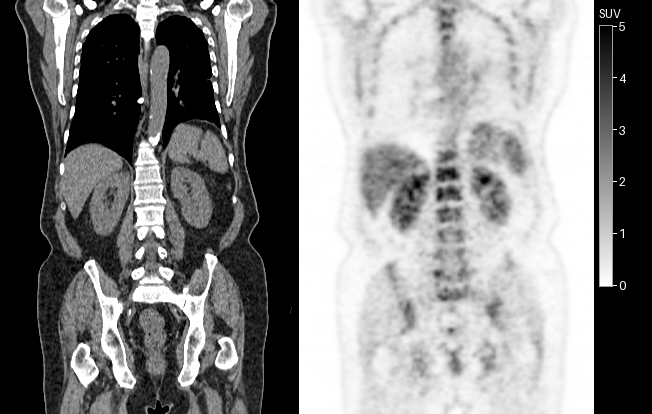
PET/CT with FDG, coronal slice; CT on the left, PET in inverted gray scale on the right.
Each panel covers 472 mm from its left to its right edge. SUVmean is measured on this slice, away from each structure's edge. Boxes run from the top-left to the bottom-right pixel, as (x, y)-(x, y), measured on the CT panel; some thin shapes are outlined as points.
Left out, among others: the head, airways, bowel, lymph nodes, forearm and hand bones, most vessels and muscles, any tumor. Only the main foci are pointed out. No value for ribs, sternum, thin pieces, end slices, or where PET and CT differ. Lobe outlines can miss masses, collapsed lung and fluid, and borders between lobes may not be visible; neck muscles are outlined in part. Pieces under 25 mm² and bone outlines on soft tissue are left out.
The plane lies in the back part of the trunk.
Structures:
Left kidney: (171, 167)-(211, 228); SUVmean about 2.6, similar to the liver
Right kidney: (89, 170)-(129, 233); SUVmean about 3.0, above the liver
Liver: (61, 144)-(122, 218); SUVmean about 2.4
Left lower lobe: (162, 56)-(218, 145); SUVmean about 0.7, well below the liver
Right lower lobe: (66, 64)-(140, 162); SUVmean about 0.5, well below the liver
Left upper lobe: (156, 15)-(211, 83); SUVmean about 0.5, well below the liver
Right upper lobe: (77, 15)-(138, 96); SUVmean about 0.5, well below the liver
Spleen: (168, 124)-(227, 171); SUVmean about 2.1, similar to the liver
Aorta: (148, 45)-(169, 143); SUVmean about 1.6, below the liver
Left gluteus medius: (210, 264)-(240, 336); SUVmean about 0.8
Right gluteus medius: (61, 270)-(91, 349); SUVmean about 0.8
Left gluteus minimus: (207, 311)-(214, 332)
Right gluteus minimus: (88, 305)-(100, 342)
Left psoas: (165, 199)-(183, 258); SUVmean about 0.7
Left iliacus: (190, 272)-(206, 289); SUVmean about 1.0
Right psoas: (116, 204)-(131, 263); SUVmean about 0.9
Right iliacus: (99, 270)-(117, 295); SUVmean about 0.9
Left ilium, acetabulum and ischium: outline (207, 253) (216, 257) (216, 263) (203, 302) (204, 344) (197, 354) (198, 368) (192, 383) (181, 387) (177, 377) (184, 364) (184, 343) (190, 327) (190, 318) (183, 310) (184, 298) (187, 294) (199, 296) (205, 289) (208, 278) (207, 259) (205, 258); SUVmean about 1.6
Right ilium, acetabulum and ischium: outline (92, 259) (98, 272) (101, 291) (105, 296) (115, 298) (120, 309) (115, 320) (115, 327) (124, 348) (126, 368) (129, 369) (131, 376) (134, 378) (131, 389) (119, 385) (113, 374) (112, 360) (101, 346) (101, 305) (94, 285) (84, 267) (85, 262); SUVmean about 1.6
Sacrum: (132, 285)-(182, 306); SUVmean about 2.5
Left clavicle: (201, 0)-(212, 8)
Right clavicle: (84, 0)-(95, 8)
Left femur: (215, 337)-(236, 370); SUVmean about 0.4
Right femur: (71, 343)-(97, 387); SUVmean about 0.4
Left humerus: (226, 0)-(251, 21); SUVmean about 0.4
Right humerus: (43, 0)-(67, 18); SUVmean about 0.3
Left scapula: (224, 9)-(240, 104) and (212, 6)-(219, 16); SUVmean about 1.4
Right scapula: (52, 7)-(70, 104) and (75, 6)-(81, 14); SUVmean about 1.3
Vertebrae (parts of 12 levels): (139, 0)-(157, 5) and (136, 6)-(156, 20) and (139, 22)-(153, 35) and (142, 34)-(151, 40) and (140, 142)-(147, 145) and (136, 148)-(156, 164) and (134, 165)-(161, 183) and (133, 185)-(164, 203) and (135, 206)-(162, 224) and (137, 227)-(147, 239) and (151, 227)-(163, 237) and (135, 247)-(143, 258) and (157, 247)-(166, 258) and (158, 266)-(171, 280) and (132, 268)-(161, 282); SUVmean about 3.3
Right ribs: (113, 0)-(129, 8) and (91, 19)-(100, 25) and (80, 30)-(87, 38) and (76, 43)-(81, 51) and (74, 56)-(79, 65) and (73, 69)-(78, 80) and (73, 84)-(76, 96) and (69, 107)-(73, 119) and (64, 131)-(67, 143) and (60, 163)-(63, 173) and (61, 202)-(64, 209)
Left ribs: (158, 6)-(182, 12) and (191, 19)-(200, 23) and (203, 28)-(209, 35) and (208, 37)-(213, 46) and (209, 52)-(215, 61) and (212, 67)-(217, 76) and (212, 82)-(217, 93) and (215, 101)-(220, 113) and (221, 126)-(226, 138) and (229, 154)-(232, 164) and (233, 197)-(234, 201)
On PET there is increased uptake at (180, 176)-(190, 183), in or next to the left kidney (peak over SUV 5, where the scale ends). On PET there is increased uptake at (105, 215)-(108, 218), (108, 189)-(114, 199) and (113, 178)-(121, 188), in or next to the right kidney (brightest of these: peak over SUV 5, where the scale ends).